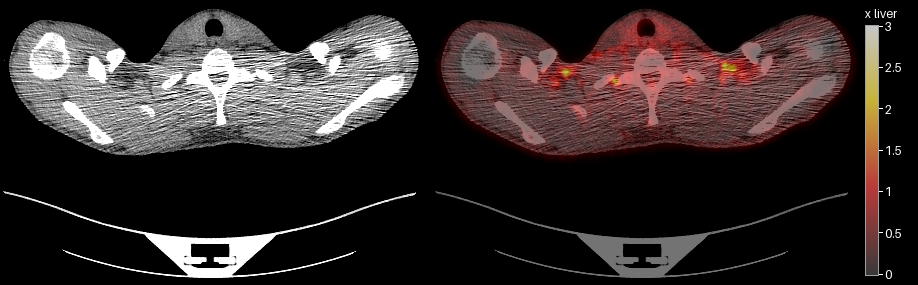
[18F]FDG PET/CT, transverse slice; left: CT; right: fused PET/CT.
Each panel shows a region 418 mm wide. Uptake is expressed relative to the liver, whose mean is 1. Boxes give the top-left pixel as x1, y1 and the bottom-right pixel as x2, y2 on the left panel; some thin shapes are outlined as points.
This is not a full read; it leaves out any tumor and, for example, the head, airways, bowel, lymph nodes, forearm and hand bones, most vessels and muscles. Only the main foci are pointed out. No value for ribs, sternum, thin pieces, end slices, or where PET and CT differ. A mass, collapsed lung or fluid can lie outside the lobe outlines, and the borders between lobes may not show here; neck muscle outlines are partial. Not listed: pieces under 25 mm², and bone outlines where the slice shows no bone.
Level of the thoracic inlet.
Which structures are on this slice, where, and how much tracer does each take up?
Anatomy and uptake:
- Left lobe of the thyroid: x1=224 y1=24 x2=236 y2=40
- Right lobe of the thyroid: x1=192 y1=28 x2=205 y2=42
- Left paraspinal muscles: x1=228 y1=89 x2=252 y2=119; about 0.3 x liver
- Right paraspinal muscles: x1=186 y1=89 x2=213 y2=121; about 0.4 x liver
- Left clavicle: x1=309 y1=43 x2=330 y2=63; about 0.2 x liver
- Right clavicle: x1=106 y1=49 x2=123 y2=71
- Left humerus: x1=368 y1=37 x2=396 y2=65; about 0.1 x liver
- Right humerus: x1=29 y1=33 x2=70 y2=81; about 0.1 x liver
- Left scapula: outline 395,58 400,85 395,92 376,97 357,108 336,129 317,132 378,79 381,74 373,65 383,66 and x1=327 y1=52 x2=349 y2=74; about 0.3 x liver
- Right scapula: outline 64,101 78,106 111,142 96,141 88,128 64,108 and x1=71 y1=55 x2=105 y2=85; about 0.4 x liver
- Vertebrae (parts of two levels): x1=203 y1=49 x2=231 y2=65 and outline 231,64 236,69 253,73 255,78 237,81 226,91 221,108 224,122 221,124 217,121 217,100 212,90 200,82 188,84 185,78 207,66 213,70 207,74 211,83 222,86 230,76 222,68; about 0.7 x liver
- Right rib: x1=163 y1=73 x2=183 y2=87
- Left rib: x1=254 y1=69 x2=271 y2=80
Focal uptake in the lower neck, left of the midline, at x1=289 y1=62 x2=304 y2=73: up to 2.3 x liver. There is a focus of increased uptake in the lower neck, right of the midline (up to 2.3 x liver), at x1=129 y1=68 x2=139 y2=76.